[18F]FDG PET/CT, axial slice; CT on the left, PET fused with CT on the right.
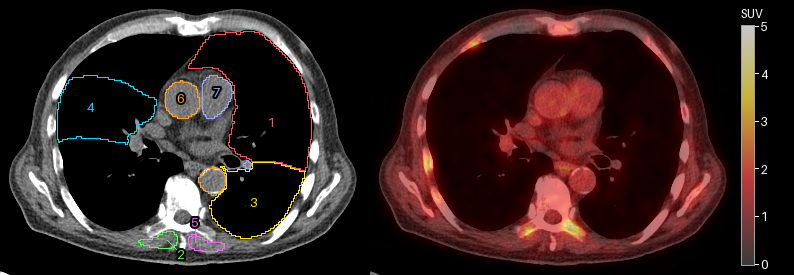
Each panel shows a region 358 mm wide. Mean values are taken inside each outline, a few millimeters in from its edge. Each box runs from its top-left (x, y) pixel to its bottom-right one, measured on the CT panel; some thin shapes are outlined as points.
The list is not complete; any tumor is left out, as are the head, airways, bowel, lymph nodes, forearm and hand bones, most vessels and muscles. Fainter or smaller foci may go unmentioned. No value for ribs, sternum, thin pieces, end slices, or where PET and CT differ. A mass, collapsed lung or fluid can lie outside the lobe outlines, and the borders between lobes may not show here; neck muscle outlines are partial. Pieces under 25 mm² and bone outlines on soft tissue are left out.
The slice passes through the chest.
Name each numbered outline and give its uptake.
1: left upper lobe, SUVmean 0.3
2: right deep back muscles, SUVmean 1.2
3: left lower lobe, SUVmean 0.4
4: right middle lobe, SUVmean 0.3
5: left deep back muscles, SUVmean 1.2
6: aorta, SUVmean 1.7
7: pulmonary artery, SUVmean 1.7
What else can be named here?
Right lower lobe: (58, 137) to (182, 230); SUVmean 0.4
Right upper lobe: (69, 35) to (201, 98); SUVmean 0.3
Left scapula: (307, 174) to (339, 215)
Right scapula: (29, 172) to (63, 216)
Sternum: (178, 19) to (210, 35)
Vertebrae (parts of two levels): outline (174, 177) (184, 177) (196, 186) (199, 194) (197, 218) (214, 232) (211, 241) (196, 230) (171, 227) (157, 235) (148, 235) (149, 226) (168, 216) (165, 188) (168, 179) and (180, 236) to (185, 248); SUVmean 1.9
Right ribs: (91, 43) to (100, 51) and (52, 77) to (65, 98) and (48, 117) to (54, 136) and (54, 149) to (62, 173) and (61, 189) to (91, 230) and (157, 204) to (165, 221)
Left ribs: (274, 40) to (301, 71) and (311, 103) to (318, 122) and (309, 142) to (318, 162) and (302, 175) to (313, 199) and (199, 207) to (204, 220) and (262, 211) to (296, 244)